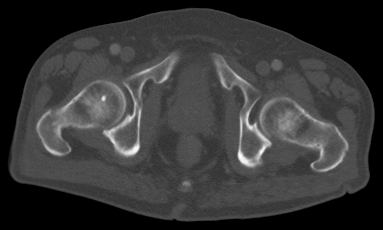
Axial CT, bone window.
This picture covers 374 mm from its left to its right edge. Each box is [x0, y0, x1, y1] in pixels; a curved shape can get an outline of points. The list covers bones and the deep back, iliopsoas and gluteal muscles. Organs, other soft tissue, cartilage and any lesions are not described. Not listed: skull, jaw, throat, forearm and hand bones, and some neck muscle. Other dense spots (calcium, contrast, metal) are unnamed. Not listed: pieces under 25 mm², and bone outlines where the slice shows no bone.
Pelvic level.
[{"structure": "left acetabulum, superior pubic ramus and ischium", "location": "outline 213,54 221,55 236,74 258,91 258,99 249,112 249,121 261,125 272,143 262,154 262,164 258,167 245,167 237,158 239,114 245,99 236,85 228,90 220,84 211,58"}, {"structure": "right acetabulum, superior pubic ramus and ischium", "location": "outline 173,52 178,52 179,61 169,78 159,84 148,82 142,88 138,151 130,158 116,155 113,145 103,135 103,129 116,125 119,120 121,122 133,111 133,97 123,80 156,65"}, {"structure": "coccyx or lowest sacrum", "location": "[182, 180, 190, 190]"}, {"structure": "left femur", "location": "[258, 96, 348, 172]"}, {"structure": "right femur", "location": "[36, 79, 126, 155]"}, {"structure": "left gluteus maximus", "location": "[202, 177, 344, 205]"}, {"structure": "right gluteus maximus", "location": "outline 29,149 51,160 96,162 149,177 161,185 164,196 159,201 146,201 101,185 31,173 23,165 23,157"}, {"structure": "left iliopsoas muscle", "location": "[280, 74, 318, 111]"}, {"structure": "right iliopsoas muscle", "location": "[80, 54, 110, 74]"}]